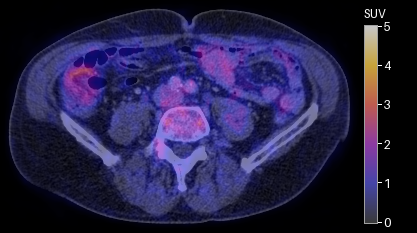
PET/CT with FDG, transverse slice; fused image.
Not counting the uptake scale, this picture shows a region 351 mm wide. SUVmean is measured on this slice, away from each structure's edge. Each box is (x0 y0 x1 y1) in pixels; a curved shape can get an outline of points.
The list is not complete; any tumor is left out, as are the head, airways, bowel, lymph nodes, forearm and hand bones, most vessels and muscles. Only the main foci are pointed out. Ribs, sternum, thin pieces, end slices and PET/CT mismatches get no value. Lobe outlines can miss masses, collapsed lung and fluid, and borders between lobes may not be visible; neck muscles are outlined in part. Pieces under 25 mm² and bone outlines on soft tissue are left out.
Level of the iliac crests.
Anatomy and uptake:
Left common iliac artery: (183 80 198 93)
Right common iliac artery: (168 75 181 90)
Left common iliac vein: (174 94 182 101)
Right common iliac vein: (157 89 167 102)
Left deep back muscles: (190 160 244 208); SUVmean 0.7
Right deep back muscles: (117 157 175 210); SUVmean 0.6
Left gluteus medius: (276 143 295 158)
Left psoas: (211 99 250 139); SUVmean 1.1
Right psoas: (110 102 150 141); SUVmean 0.6
Left ilium: outline 313,102 318,105 318,110 316,118 307,127 271,151 252,170 247,173 240,168 242,159 255,154 293,125; SUVmean 0.6
Right ilium: outline 60,111 69,115 103,148 118,156 119,161 115,165 105,164 101,156 63,125; SUVmean 0.6
Vertebra: (145 106 209 190); SUVmean 1.7